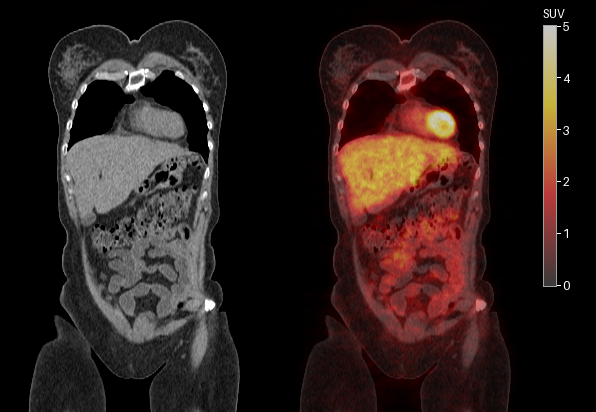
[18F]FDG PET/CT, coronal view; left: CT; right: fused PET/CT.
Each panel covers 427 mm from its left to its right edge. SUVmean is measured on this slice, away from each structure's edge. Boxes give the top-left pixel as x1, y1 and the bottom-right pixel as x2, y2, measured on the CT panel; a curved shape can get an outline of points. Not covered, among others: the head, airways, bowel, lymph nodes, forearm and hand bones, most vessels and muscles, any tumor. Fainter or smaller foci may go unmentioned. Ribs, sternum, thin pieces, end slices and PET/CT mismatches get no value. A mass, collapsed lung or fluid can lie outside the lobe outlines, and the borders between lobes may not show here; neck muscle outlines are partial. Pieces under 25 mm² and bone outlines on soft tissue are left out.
The plane lies in the front part of the trunk.
Gallbladder: x1=82 y1=212 x2=95 y2=224. Liver x1=66 y1=135 x2=182 y2=218: SUVmean about 2.8. Left lower lobe: x1=190 y1=135 x2=207 y2=160. The right middle lobe is at x1=69 y1=96 x2=132 y2=143, SUVmean about 0.4, well below the liver. The left upper lobe is at x1=141 y1=71 x2=206 y2=143, SUVmean about 0.4, well below the liver. Right upper lobe, x1=82 y1=81 x2=124 y2=96, SUVmean about 0.4, well below the liver. Stomach x1=132 y1=155 x2=186 y2=196: SUVmean about 1.4, below the liver. Myocardium x1=160 y1=110 x2=186 y2=138: peak over SUV 5, where the scale ends. The left ventricle is at x1=166 y1=116 x2=181 y2=136, SUVmean about 3.6, above the liver. Right ventricle x1=133 y1=103 x2=165 y2=138: SUVmean about 2.2, below the liver. The left ilium is at x1=205 y1=298 x2=214 y2=310. The sternum is at x1=127 y1=69 x2=144 y2=89. Right ribs: x1=80 y1=84 x2=86 y2=93 and x1=71 y1=99 x2=76 y2=108 and x1=66 y1=120 x2=70 y2=128 and x1=62 y1=144 x2=65 y2=153 and x1=66 y1=176 x2=68 y2=179. The left ribs are at x1=177 y1=71 x2=182 y2=78 and x1=191 y1=84 x2=198 y2=93 and x1=203 y1=103 x2=206 y2=109 and x1=207 y1=122 x2=211 y2=128 and x1=207 y1=142 x2=211 y2=149 and x1=205 y1=169 x2=208 y2=177 and x1=204 y1=191 x2=206 y2=196.